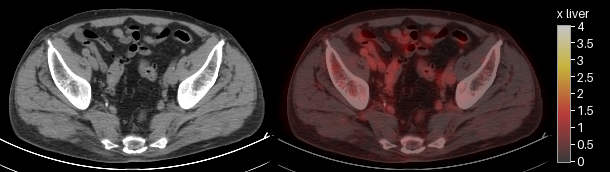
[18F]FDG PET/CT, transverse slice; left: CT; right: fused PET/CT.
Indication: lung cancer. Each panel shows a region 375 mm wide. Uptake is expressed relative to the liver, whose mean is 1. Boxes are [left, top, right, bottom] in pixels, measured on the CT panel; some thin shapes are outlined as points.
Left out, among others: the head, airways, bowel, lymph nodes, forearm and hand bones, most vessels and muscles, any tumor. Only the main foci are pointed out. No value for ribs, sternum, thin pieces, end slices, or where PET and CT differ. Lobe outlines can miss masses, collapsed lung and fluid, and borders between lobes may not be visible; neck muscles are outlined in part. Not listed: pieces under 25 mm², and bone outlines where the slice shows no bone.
The slice passes through the pelvis.
[{"structure": "left external iliac artery", "location": "[164, 62, 174, 76]"}, {"structure": "right external iliac artery", "location": "[82, 49, 89, 56]"}, {"structure": "left external iliac vein", "location": "[164, 72, 176, 84]"}, {"structure": "right external iliac vein", "location": "[89, 57, 97, 69]"}, {"structure": "left gluteus maximus", "location": "[168, 107, 249, 150]", "uptake": "mean uptake 0.3 times the liver's"}, {"structure": "right gluteus maximus", "location": "[20, 110, 101, 152]", "uptake": "mean uptake 0.3 times the liver's"}, {"structure": "left gluteus medius", "location": "outline 237,57 245,62 250,73 253,85 251,99 239,106 196,115 195,113 200,108 232,82 235,77", "uptake": "mean uptake 0.2 times the liver's"}, {"structure": "right gluteus medius", "location": "[17, 57, 60, 110]", "uptake": "mean uptake 0.3 times the liver's"}, {"structure": "left gluteus minimus", "location": "outline 228,49 236,54 231,76 219,91 202,101 205,94 219,79 224,53", "uptake": "mean uptake 0.2 times the liver's"}, {"structure": "right gluteus minimus", "location": "outline 40,50 44,53 50,79 68,102 56,97 40,81 35,59", "uptake": "mean uptake 0.3 times the liver's"}, {"structure": "left iliopsoas", "location": "[175, 37, 216, 78]", "uptake": "mean uptake 0.2 times the liver's"}, {"structure": "right iliopsoas", "location": "[54, 40, 90, 78]", "uptake": "mean uptake 0.4 times the liver's"}, {"structure": "left ilium", "location": "[178, 41, 223, 108]", "uptake": "mean uptake 0.4 times the liver's"}, {"structure": "right ilium", "location": "[48, 40, 90, 109]", "uptake": "mean uptake 0.6 times the liver's"}, {"structure": "sacrum", "location": "[123, 137, 146, 153] and [150, 138, 166, 147] and [102, 139, 117, 148]", "uptake": "mean uptake 0.4 times the liver's"}]